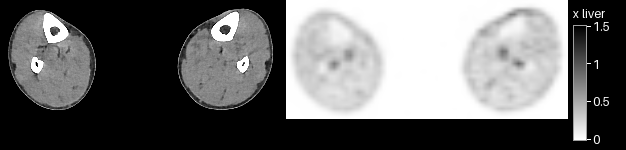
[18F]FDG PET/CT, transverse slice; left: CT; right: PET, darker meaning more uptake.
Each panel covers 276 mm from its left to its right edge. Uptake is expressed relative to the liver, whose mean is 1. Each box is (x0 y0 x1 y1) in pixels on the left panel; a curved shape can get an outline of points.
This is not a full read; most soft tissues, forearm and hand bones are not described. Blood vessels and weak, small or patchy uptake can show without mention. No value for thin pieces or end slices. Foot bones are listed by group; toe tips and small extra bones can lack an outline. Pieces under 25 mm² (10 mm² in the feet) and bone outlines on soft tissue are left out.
The slice passes through the lower legs.
Anatomy and uptake:
- Left fibula: (237 56 249 72)
- Right fibula: (30 56 43 72)
- Left tibia: (211 12 240 41); mean uptake 0.1 times the liver's
- Right tibia: (42 13 67 43); mean uptake 0.1 times the liver's